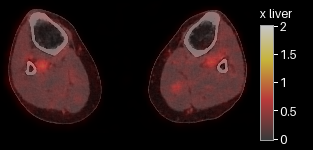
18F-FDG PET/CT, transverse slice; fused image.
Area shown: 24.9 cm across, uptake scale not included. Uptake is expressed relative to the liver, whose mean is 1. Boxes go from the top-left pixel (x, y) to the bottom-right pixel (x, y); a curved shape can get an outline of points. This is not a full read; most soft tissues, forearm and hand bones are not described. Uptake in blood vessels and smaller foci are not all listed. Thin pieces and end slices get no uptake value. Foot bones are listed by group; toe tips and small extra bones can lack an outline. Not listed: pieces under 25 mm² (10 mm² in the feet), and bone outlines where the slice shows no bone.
The slice passes through the lower legs.
[{"structure": "left fibula", "location": "(217, 58) to (227, 73)"}, {"structure": "right fibula", "location": "(27, 62) to (36, 74)"}, {"structure": "left tibia", "location": "(185, 11) to (219, 56)", "uptake": "mean uptake 0.1 times the liver's"}, {"structure": "right tibia", "location": "(30, 12) to (67, 54)", "uptake": "mean uptake 0.1 times the liver's"}]